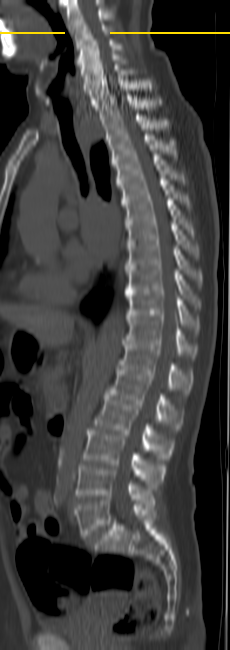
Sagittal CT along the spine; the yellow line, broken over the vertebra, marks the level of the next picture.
Level: C3.
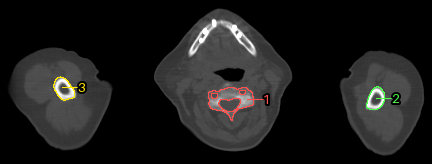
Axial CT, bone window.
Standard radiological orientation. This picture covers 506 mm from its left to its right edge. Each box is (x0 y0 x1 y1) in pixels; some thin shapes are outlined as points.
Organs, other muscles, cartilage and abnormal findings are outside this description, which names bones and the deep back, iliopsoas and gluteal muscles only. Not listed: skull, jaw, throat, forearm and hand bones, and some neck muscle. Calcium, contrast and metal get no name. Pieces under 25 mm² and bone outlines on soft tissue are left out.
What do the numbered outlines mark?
1: C3
2: left humerus
3: right humerus